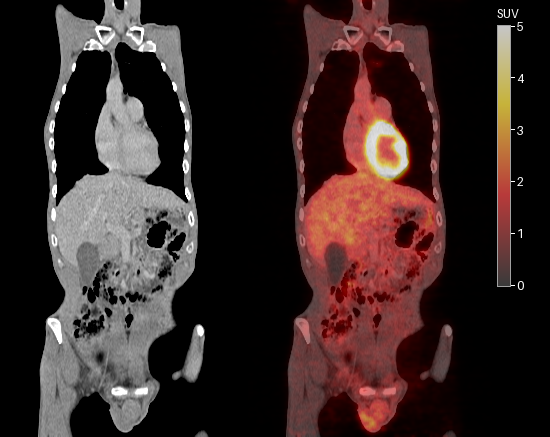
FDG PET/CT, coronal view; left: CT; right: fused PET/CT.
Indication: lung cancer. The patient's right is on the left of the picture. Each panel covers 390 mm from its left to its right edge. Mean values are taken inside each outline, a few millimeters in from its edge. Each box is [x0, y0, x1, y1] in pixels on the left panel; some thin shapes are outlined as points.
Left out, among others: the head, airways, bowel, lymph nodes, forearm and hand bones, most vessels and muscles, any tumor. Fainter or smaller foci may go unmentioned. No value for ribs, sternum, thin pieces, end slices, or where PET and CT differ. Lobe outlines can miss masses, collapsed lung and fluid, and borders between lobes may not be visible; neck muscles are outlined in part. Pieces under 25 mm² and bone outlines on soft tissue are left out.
The plane lies in the front part of the trunk.
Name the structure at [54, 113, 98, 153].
Middle lobe of the right lung, mean SUV 0.3.
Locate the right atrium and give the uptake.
At [92, 107, 114, 155]; mean SUV 1.3.
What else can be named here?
Gallbladder: [76, 242, 98, 280]; mean SUV 0.5
Upper lobe of the right lung: [56, 51, 110, 117]; mean SUV 0.4
Right ventricle: [101, 129, 126, 170]; mean SUV 2.2
Right ribs: [84, 39, 95, 50] and [71, 64, 74, 70] and [62, 84, 65, 93] and [54, 101, 58, 112] and [50, 122, 53, 130] and [49, 137, 53, 147] and [52, 159, 55, 172] and [52, 184, 55, 196] and [52, 208, 53, 218] and [52, 234, 55, 245]
Right iliac bone: [47, 317, 61, 342]; mean SUV 1.0
Stomach with its contents: [169, 206, 180, 217]
Left ventricle: [124, 128, 155, 170]; mean SUV 2.8
Right iliopsoas muscle: [60, 341, 79, 385]; mean SUV 0.6
Lower lobe of the right lung: [54, 141, 107, 202]; mean SUV 0.3
Left clavicle: [127, 26, 142, 44]; mean SUV 0.8
Left ribs: [148, 41, 155, 52] and [160, 64, 164, 70] and [172, 83, 175, 91] and [179, 101, 184, 112] and [184, 120, 187, 130] and [184, 139, 187, 151] and [182, 159, 187, 172] and [185, 188, 190, 198] and [188, 212, 192, 224] and [187, 242, 192, 250]
Liver: [56, 173, 180, 267]; mean SUV 2.1
Upper lobe of the left lung: [115, 43, 184, 157]; mean SUV 0.4
Aorta: [105, 77, 128, 125]; mean SUV 1.5
Left pubic bone near the pubic tubercle: [134, 386, 147, 395]
Left iliac bone: [197, 324, 203, 335]
Heart muscle: outline 131,124 138,124 143,128 150,129 158,139 161,162 157,170 149,175 129,172 121,158 120,135 122,131 126,131 126,153 134,168 137,171 149,171 156,162 155,144 152,137 143,130 131,130 129,127; above the display maximum of SUV 5
Right clavicle: [96, 26, 113, 44]; mean SUV 0.8
Pulmonary trunk: [125, 96, 143, 121]; mean SUV 1.4
Right pubic bone near the pubic tubercle: [111, 386, 125, 395]
Portal or splenic vein: [106, 223, 130, 237] and [135, 227, 141, 232]; mean SUV 1.6
Lower lobe of the left lung: [146, 146, 185, 198]; mean SUV 0.5
Pancreas: [105, 234, 122, 256] and [134, 210, 145, 226] and [129, 225, 133, 226]; mean SUV 1.7